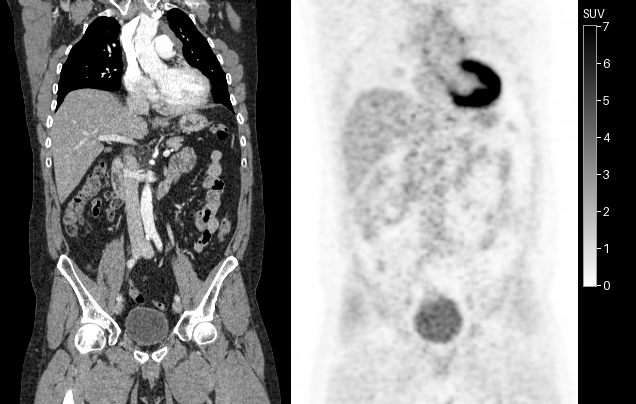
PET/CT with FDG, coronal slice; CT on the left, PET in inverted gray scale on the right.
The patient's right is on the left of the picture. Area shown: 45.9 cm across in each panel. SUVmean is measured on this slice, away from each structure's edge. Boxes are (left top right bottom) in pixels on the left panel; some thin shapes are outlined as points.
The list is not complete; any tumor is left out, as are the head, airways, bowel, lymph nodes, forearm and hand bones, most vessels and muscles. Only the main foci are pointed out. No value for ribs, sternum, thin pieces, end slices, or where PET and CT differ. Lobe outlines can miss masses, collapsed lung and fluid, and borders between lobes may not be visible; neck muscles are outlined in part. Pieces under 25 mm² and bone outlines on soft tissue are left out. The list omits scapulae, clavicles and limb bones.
The plane lies in the middle of the trunk.
The gallbladder is at (104 148 108 150). Liver (50 88 147 202): SUVmean 2.0. Left lower lobe at (217 98 232 110). Right lower lobe at outline 74,83 118,83 119,86 110,90 95,87 71,89 64,94 56,107 57,86. Right middle lobe, (59 60 122 84), SUVmean 0.7, well below the liver. Left upper lobe outline 172,8 179,9 185,13 197,31 204,36 225,75 230,103 223,97 215,98 212,93 213,85 210,79 195,65 188,63 183,53 183,43 169,24 167,13: SUVmean 0.8, below the liver. Right upper lobe, (66 16 121 61), SUVmean 0.7, well below the liver. Pancreas, (165 136 183 150), SUVmean 2.2, similar to the liver. Stomach, (178 111 207 132) and (161 122 168 126), SUVmean 2.2, similar to the liver. Myocardium, outline 174,64 188,64 204,73 208,79 209,93 202,106 186,112 172,112 161,104 160,87 164,97 172,104 179,106 196,101 203,93 202,79 190,70 170,70 170,66, above SUV 7, the top of the scale. The right atrium is at (123 64 155 100), SUVmean 1.8, similar to the liver. Left ventricle, (158 69 202 105), SUVmean 5.9, well above the liver. Aorta (134 18 164 76) and (140 183 155 234): SUVmean 1.9, similar to the liver. The left iliac or femoral artery is at (151 232 161 250) and (174 295 179 300). The right iliac or femoral artery is at (127 257 136 267) and (116 295 121 301) and (146 236 150 239). Left iliac or femoral vein at (141 243 152 257) and (172 300 181 312). Right iliac or femoral vein, (131 244 142 256) and (114 302 122 314), SUVmean 1.5, below the liver. Inferior vena cava (123 149 144 243) and (126 94 148 118): SUVmean 1.5, below the liver. Portal and splenic vein: (96 134 135 143) and (163 149 169 156). Pulmonary artery (153 34 172 57): SUVmean 2.2, similar to the liver. Left gluteus medius, (229 271 246 319), SUVmean 1.1. Right gluteus medius (46 271 65 335): SUVmean 1.4. The left gluteus minimus is at (217 277 233 327), SUVmean 1.3. Right gluteus minimus (64 279 77 329): SUVmean 1.3. The left iliopsoas is at (174 255 222 308) and (210 335 225 368), SUVmean 0.8. Right iliopsoas, (74 242 122 312) and (78 360 87 375), SUVmean 0.8. Left hip bone, outline 229,256 236,260 236,265 225,275 218,287 212,317 198,321 193,326 188,339 183,340 174,336 172,334 173,330 184,311 193,311 198,307 217,276 220,266 and (151 346 166 361), SUVmean 1.2. Right hip bone, outline 60,255 65,255 69,259 78,280 103,312 110,316 118,326 120,338 114,344 109,344 109,334 106,330 103,331 97,327 85,327 83,325 81,321 83,311 78,296 71,283 57,267 and (134 350 148 362), SUVmean 1.2. Right ribs at (98 9 108 16) and (83 23 87 33) and (65 45 71 53) and (57 64 61 72) and (53 83 56 93) and (51 100 56 108) and (46 115 51 126) and (45 138 49 147) and (45 158 50 165). The left ribs are at (164 2 176 8) and (189 14 194 23) and (207 38 213 46) and (217 54 222 63) and (226 73 230 83) and (230 94 234 103) and (237 113 242 123) and (241 136 244 145) and (241 159 246 166).
There is increased uptake at (129 312 146 329), (158 308 165 317), (143 305 148 310), (137 333 142 337), (154 334 158 338) and (159 326 162 331) (brightest of these: peak SUV 4.9 in this picture).